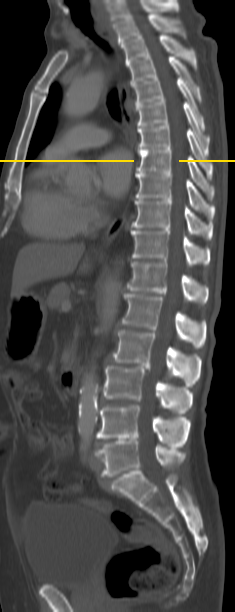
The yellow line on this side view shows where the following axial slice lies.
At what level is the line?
The line runs through the body of T8.
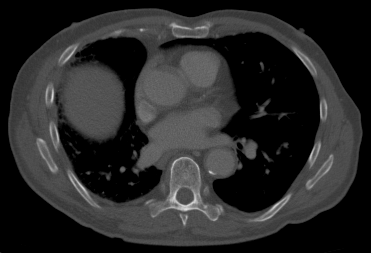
Transverse CT slice, bone window.
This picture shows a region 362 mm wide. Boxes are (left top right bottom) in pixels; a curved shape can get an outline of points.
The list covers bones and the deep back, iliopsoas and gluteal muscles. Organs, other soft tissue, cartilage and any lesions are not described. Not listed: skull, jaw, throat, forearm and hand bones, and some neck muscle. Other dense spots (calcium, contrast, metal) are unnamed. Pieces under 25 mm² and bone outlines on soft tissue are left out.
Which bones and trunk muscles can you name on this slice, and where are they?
Structures:
Part of T7: (180 214 186 223)
T8: outline 180,157 191,158 199,166 200,197 204,204 211,204 219,210 217,219 210,220 195,208 185,211 167,208 154,217 150,216 150,204 169,196 170,167
Left rib 5: (293 47 316 76)
Left rib 6: (320 100 326 120)
Left rib 7: (309 141 320 168)
Left rib 8: (249 195 289 220)
Right rib 4: (109 30 118 36)
Right rib 5: (58 44 77 65)
Right rib 6: (46 84 52 106)
Right rib 7: (50 123 58 151)
Right rib 8: (69 170 100 208)
Sternum: (171 23 208 37)
Left scapula: (306 155 333 188)
Right scapula: (37 139 56 171)
Left paraspinal muscles: (189 214 229 233)
Right paraspinal muscles: (135 212 179 229)